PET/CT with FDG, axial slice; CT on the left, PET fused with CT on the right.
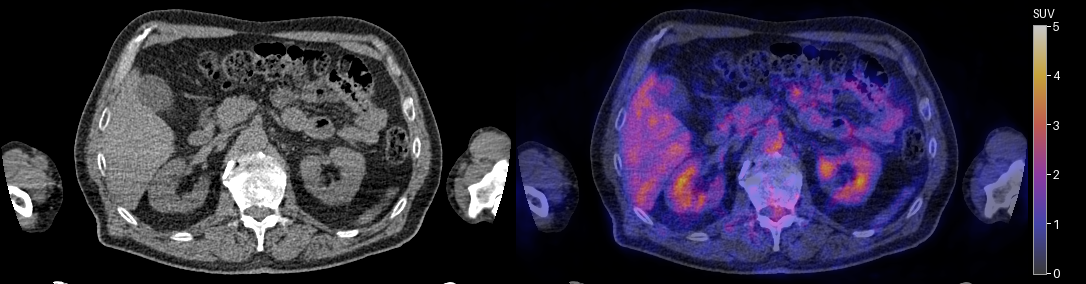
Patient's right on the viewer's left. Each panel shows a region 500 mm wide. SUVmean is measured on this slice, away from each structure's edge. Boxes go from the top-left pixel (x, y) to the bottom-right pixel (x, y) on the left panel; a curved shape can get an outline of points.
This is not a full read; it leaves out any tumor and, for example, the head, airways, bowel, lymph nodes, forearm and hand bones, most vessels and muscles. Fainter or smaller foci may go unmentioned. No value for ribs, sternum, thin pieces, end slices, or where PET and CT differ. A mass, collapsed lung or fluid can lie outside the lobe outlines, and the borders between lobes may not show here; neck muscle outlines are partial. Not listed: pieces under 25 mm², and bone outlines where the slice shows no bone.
Abdominal level.
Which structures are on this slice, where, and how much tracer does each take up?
Gallbladder (137, 74) to (173, 110): SUVmean 1.3. Left kidney (300, 146) to (365, 204): SUVmean 2.2. Right kidney, (147, 159) to (208, 211), SUVmean 2.4. Liver, (104, 71) to (173, 208), SUVmean 2.0. The pancreas is at (214, 95) to (248, 128), SUVmean 1.4. Spleen: (358, 206) to (379, 224) and (386, 189) to (396, 196). The aorta is at (240, 128) to (267, 150), SUVmean 1.7. Inferior vena cava at (212, 131) to (230, 144). Left deep back muscles (268, 223) to (336, 258): SUVmean 0.6. Right deep back muscles (180, 229) to (253, 259): SUVmean 0.7. The left psoas is at (289, 191) to (293, 205). Right psoas at (218, 192) to (231, 213). Left humerus, (469, 160) to (507, 215), SUVmean 0.4. Right humerus, (8, 186) to (32, 217), SUVmean 0.7. The vertebrae (parts of two levels) are at (223, 162) to (234, 178) and (224, 172) to (285, 208) and outline (271, 216) (279, 216) (287, 221) (283, 224) (277, 221) (273, 225) (264, 227) (262, 250) (258, 250) (257, 232) (254, 228) (244, 225) (244, 220) (241, 219) (250, 217) (260, 222), SUVmean 1.4. Right ribs at (100, 108) to (108, 127) and (98, 152) to (105, 173) and (118, 206) to (136, 224) and (171, 232) to (190, 240). The left ribs are at (403, 99) to (414, 118) and (414, 137) to (419, 156) and (392, 199) to (405, 216) and (338, 229) to (357, 236).